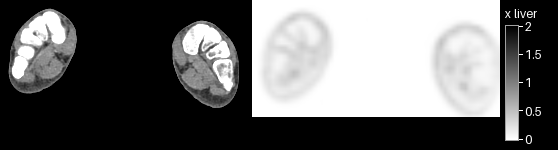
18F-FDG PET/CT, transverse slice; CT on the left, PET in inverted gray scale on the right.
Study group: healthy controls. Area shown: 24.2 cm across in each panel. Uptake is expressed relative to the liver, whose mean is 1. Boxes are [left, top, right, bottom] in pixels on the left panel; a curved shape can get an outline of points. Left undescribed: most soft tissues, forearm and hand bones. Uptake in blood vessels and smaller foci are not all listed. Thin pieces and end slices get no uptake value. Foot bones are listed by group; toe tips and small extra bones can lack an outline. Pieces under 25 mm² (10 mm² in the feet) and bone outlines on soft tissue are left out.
The slice passes through the ankles or feet.
On this slice:
Left metatarsal bones: [223, 81, 231, 89]
Right tarsal and metatarsal bones: [12, 12, 65, 77]; mean uptake 0.2 times the liver's
Left tarsal bones: [182, 24, 232, 83]; mean uptake 0.2 times the liver's